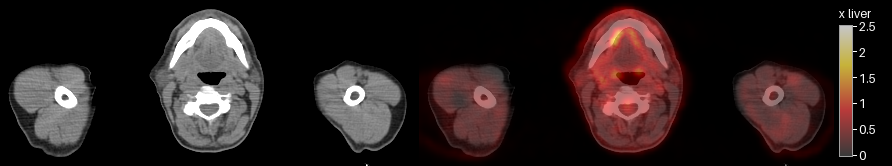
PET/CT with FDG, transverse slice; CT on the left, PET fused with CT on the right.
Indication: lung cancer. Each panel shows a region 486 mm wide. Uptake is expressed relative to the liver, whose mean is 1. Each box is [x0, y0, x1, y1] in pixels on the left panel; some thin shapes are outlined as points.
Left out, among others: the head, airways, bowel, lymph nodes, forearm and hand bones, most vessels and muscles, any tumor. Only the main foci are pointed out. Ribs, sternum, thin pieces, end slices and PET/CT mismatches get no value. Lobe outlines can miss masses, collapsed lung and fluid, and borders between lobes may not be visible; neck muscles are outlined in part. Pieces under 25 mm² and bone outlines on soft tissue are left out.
Level of the upper cervical spine.
Structures:
- Left humerus: [344, 86, 364, 105]; about 0.4 x liver
- Right humerus: [55, 87, 76, 107]; about 0.4 x liver
- Cervical vertebra: [187, 90, 230, 119]
There is a focus of increased uptake at the level of the upper neck, over 4 cm in front of the spine (up to 1.7 x liver), at [192, 32, 201, 44].